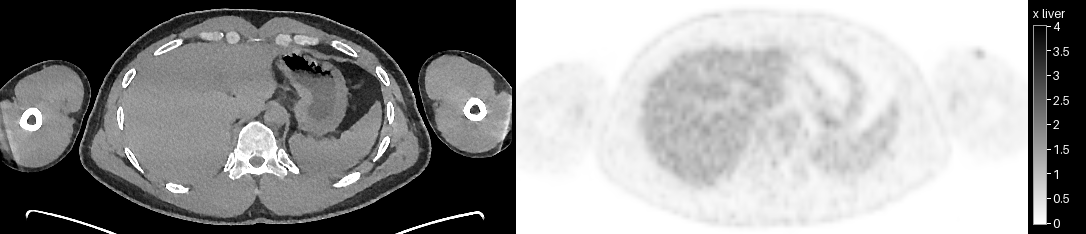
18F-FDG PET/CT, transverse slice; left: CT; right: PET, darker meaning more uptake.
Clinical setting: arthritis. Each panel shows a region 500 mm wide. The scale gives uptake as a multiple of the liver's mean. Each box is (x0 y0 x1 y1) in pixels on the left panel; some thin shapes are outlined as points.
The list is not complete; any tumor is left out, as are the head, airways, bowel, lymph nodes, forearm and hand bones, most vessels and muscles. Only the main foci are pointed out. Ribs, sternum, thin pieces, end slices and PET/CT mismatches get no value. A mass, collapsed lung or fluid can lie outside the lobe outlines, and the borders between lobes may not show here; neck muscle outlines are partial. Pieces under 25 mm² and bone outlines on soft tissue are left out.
Abdominal level.
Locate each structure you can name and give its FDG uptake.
Anatomy and uptake:
Liver: (124 42 280 181); mean uptake on this slice 1.0 times the whole liver's mean
Spleen: (290 101 381 173); mean uptake 0.7 times the liver's
Stomach: (276 50 347 133); mean uptake 0.5 times the liver's
Aorta: (264 105 286 126); mean uptake 0.7 times the liver's
Inferior vena cava: (233 99 255 120); mean uptake 0.8 times the liver's
Left deep back muscles: (261 176 328 208); mean uptake 0.2 times the liver's
Right deep back muscles: (194 177 253 210); mean uptake 0.2 times the liver's
Left humerus: (464 97 487 121); mean uptake 0.1 times the liver's
Right humerus: (20 108 42 130); mean uptake 0.1 times the liver's
Vertebra: (229 122 286 179); mean uptake 0.6 times the liver's
Right ribs: (154 40 179 54) and (123 69 134 87) and (117 108 122 130) and (126 149 143 173) and (225 154 235 170) and (167 185 188 191)
Left ribs: (334 42 357 56) and (377 68 390 85) and (388 103 393 124) and (374 137 388 161) and (277 150 298 172) and (332 174 359 187)